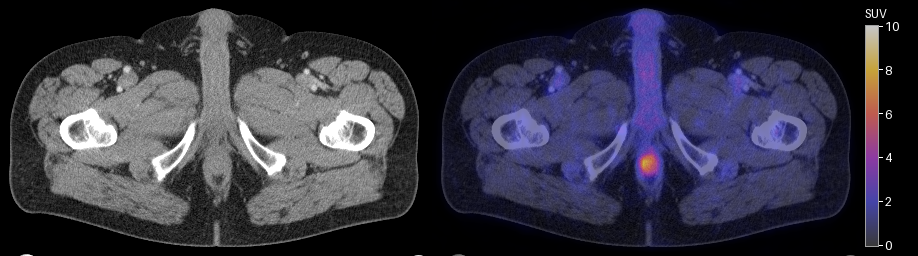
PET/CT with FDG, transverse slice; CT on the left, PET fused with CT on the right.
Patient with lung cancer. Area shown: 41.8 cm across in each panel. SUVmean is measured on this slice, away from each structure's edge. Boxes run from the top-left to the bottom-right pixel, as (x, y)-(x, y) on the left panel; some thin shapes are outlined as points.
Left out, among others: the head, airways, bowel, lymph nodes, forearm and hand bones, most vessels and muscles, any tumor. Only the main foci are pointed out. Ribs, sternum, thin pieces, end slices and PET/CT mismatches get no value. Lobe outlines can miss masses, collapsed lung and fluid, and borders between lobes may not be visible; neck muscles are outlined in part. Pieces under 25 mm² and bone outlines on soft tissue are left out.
The slice passes through the pelvis.
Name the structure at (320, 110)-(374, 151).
Left femur, SUVmean 1.4.
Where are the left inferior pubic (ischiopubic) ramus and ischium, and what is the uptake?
Outline (237, 117) (260, 145) (284, 156) (281, 170) (269, 175) (254, 159) (243, 141); SUVmean 1.3.
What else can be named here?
Right inferior pubic (ischiopubic) ramus and ischium: outline (192, 122) (195, 122) (195, 131) (184, 156) (161, 179) (157, 178) (152, 159) (175, 148); SUVmean 1.1
Right femur: (59, 109)-(116, 149); SUVmean 1.3
Left gluteus maximus: (251, 163)-(379, 224); SUVmean 0.8
Right gluteus maximus: (51, 160)-(184, 221); SUVmean 0.7
There is increased uptake outside the named organs at (208, 154)-(224, 172) (peak SUV 8.1 in this picture).